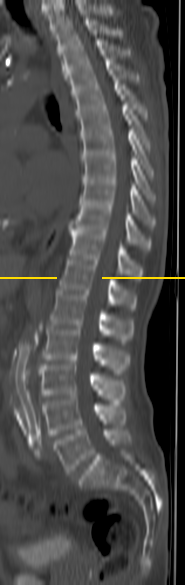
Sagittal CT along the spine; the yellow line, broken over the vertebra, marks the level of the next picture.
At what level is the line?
Level: T12.
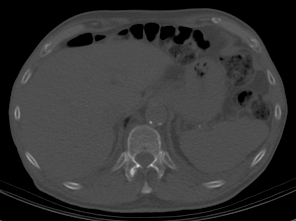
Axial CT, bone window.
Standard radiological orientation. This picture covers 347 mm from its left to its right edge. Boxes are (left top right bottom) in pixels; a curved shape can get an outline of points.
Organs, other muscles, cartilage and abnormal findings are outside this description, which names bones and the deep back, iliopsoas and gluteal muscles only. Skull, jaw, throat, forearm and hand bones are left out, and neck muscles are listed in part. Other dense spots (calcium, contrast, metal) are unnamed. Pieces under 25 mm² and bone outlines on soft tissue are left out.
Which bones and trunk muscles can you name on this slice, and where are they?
The part of T11 is at (142 184 150 192). T12 vertebra: (124 125 164 180). The left 7th rib is at (251 40 259 50). The left 8th rib is at (267 71 274 84). Left 9th rib at (275 104 280 119). The left 10th rib is at (251 149 265 165). The left 11th rib is at (204 180 224 187). Left 12th rib at (163 153 176 168). Right 7th rib at (41 45 49 54). Right 8th rib at (22 69 30 83). The right 9th rib is at (14 106 19 119). Right 10th rib: (25 151 38 168). Right 11th rib: (63 182 81 189). Right 12th rib: (115 153 126 167). Left deep back muscles at (153 174 200 200). The right deep back muscles are at (87 174 139 200).